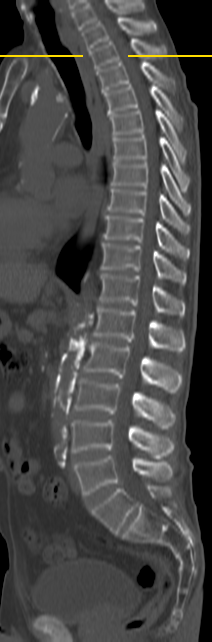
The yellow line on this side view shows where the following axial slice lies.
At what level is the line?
Level: T3.
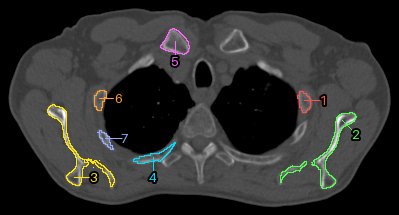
Transverse CT slice, bone window.
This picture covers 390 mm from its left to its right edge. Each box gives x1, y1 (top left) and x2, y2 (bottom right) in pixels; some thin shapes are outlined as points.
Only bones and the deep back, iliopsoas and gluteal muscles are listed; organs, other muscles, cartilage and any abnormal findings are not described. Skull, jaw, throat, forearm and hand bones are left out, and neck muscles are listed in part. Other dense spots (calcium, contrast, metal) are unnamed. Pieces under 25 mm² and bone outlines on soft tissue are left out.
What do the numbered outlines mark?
1: left rib 2
2: left scapula
3: right scapula
4: right rib 4
5: right clavicle
6: right rib 2
7: right rib 3
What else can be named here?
T3: x1=182 y1=104 x2=215 y2=137 and outline 185,152 190,152 194,155 204,155 207,152 213,152 204,159 203,181 201,183 197,180 197,168 193,158 185,154
Part of T4: x1=162 y1=153 x2=179 y2=166 and x1=216 y1=153 x2=233 y2=164 and x1=204 y1=142 x2=215 y2=151 and x1=182 y1=142 x2=192 y2=151
Left rib 1: x1=257 y1=61 x2=281 y2=77
Left rib 3: x1=291 y1=121 x2=306 y2=143
Left rib 4: outline 220,143 243,155 281,155 281,157 272,163 263,164 235,160
Right rib 1: x1=128 y1=55 x2=153 y2=72
Left clavicle: x1=220 y1=29 x2=250 y2=53
Left paraspinal muscles: x1=205 y1=159 x2=235 y2=180
Right paraspinal muscles: x1=164 y1=158 x2=195 y2=180